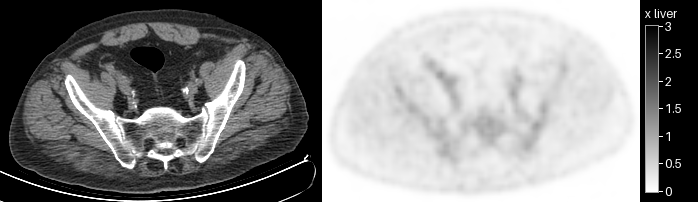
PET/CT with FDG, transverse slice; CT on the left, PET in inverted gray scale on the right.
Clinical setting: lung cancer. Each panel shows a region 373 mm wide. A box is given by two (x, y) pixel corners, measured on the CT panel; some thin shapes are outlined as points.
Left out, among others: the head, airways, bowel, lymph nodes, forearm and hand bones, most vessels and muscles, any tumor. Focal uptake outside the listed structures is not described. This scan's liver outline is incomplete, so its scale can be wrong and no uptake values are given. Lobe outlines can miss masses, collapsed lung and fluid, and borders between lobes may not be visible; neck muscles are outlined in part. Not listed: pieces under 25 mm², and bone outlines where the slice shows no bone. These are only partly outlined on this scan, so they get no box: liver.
Pelvic level.
Left iliac artery: (194, 79)-(200, 84). Right iliac artery at (106, 65)-(127, 82). Left iliac vein: (187, 82)-(197, 94). Right iliac vein: (120, 83)-(130, 94). Left deep back muscles at (172, 159)-(193, 173). The right deep back muscles are at (139, 159)-(160, 176). Left gluteus maximus: (213, 124)-(279, 163). Right gluteus maximus: (44, 144)-(117, 176). The left gluteus medius is at (222, 63)-(285, 137). Right gluteus medius at (26, 82)-(103, 146). Left gluteus minimus: outline (253, 59) (262, 60) (263, 65) (250, 95) (241, 106) (235, 107) (245, 84) (248, 66). The right gluteus minimus is at outline (54, 76) (61, 81) (71, 101) (89, 124) (79, 121) (67, 110) (52, 86) (51, 79). Left iliopsoas at (199, 45)-(244, 98). The right iliopsoas is at (63, 64)-(115, 108). Left ilium at outline (238, 61) (242, 61) (245, 66) (241, 92) (230, 109) (212, 152) (204, 161) (199, 162) (195, 153) (209, 120) (208, 104) (225, 88). Right ilium at outline (68, 75) (91, 103) (112, 112) (120, 136) (134, 156) (131, 168) (120, 163) (94, 124) (75, 106) (65, 84). The sacrum is at (116, 108)-(207, 168).